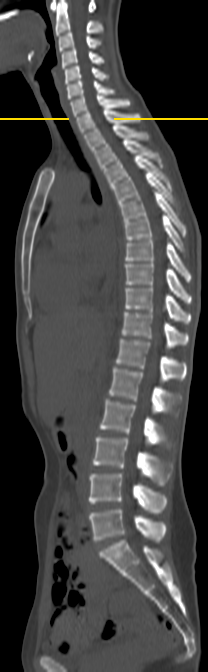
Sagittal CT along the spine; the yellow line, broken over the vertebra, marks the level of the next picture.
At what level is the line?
The slice is at T1.
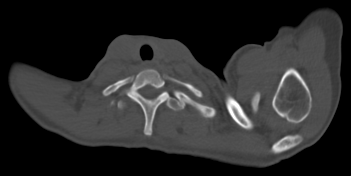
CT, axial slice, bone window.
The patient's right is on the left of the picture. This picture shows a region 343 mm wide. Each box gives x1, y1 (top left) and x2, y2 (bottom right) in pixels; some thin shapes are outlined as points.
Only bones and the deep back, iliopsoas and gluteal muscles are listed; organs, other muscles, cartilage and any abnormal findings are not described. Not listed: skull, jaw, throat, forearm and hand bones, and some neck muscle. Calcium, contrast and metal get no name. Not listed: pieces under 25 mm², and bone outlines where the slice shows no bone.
T1 vertebra: outline 147,70 156,71 163,86 144,84 137,93 147,100 165,97 154,111 149,135 144,133 146,119 140,105 129,96 118,95 132,86 137,74. Part of T2: x1=160 y1=93 x2=182 y2=110 and x1=118 y1=102 x2=123 y2=107. The left 1st rib is at x1=169 y1=79 x2=202 y2=96. Left 2nd rib at outline 174,89 185,94 194,102 213,108 215,114 203,116 193,106 183,105 174,95. Right 1st rib: x1=103 y1=77 x2=130 y2=94. The left clavicle is at x1=225 y1=95 x2=258 y2=130. The left humerus is at x1=271 y1=67 x2=311 y2=123. Left scapula at x1=272 y1=134 x2=301 y2=153 and x1=250 y1=92 x2=265 y2=123. Left deep back muscles: x1=156 y1=109 x2=179 y2=134. Right deep back muscles: x1=117 y1=105 x2=142 y2=128.